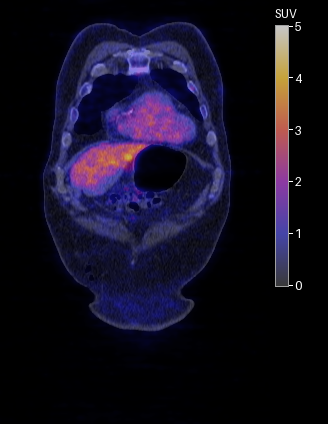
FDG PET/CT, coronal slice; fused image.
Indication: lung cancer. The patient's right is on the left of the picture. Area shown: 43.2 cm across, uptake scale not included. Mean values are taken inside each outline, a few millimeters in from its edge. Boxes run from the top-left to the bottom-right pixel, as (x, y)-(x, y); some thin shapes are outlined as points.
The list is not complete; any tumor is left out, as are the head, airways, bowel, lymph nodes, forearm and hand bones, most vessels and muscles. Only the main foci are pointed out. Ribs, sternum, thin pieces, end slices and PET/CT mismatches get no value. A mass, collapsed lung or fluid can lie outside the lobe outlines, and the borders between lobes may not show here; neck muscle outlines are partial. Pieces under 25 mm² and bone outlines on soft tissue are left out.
The plane lies in the front part of the trunk.
Liver, (70, 143)-(147, 198), SUVmean about 2.4. Right middle lobe (75, 92)-(128, 132): SUVmean about 0.3. Left upper lobe, outline (152, 71) (175, 71) (179, 73) (186, 89) (196, 98) (196, 106) (201, 114) (201, 119) (195, 117) (183, 102) (155, 80) (151, 76), SUVmean about 0.4. The right upper lobe is at (80, 75)-(135, 104), SUVmean about 0.4. The stomach is at (131, 144)-(187, 190), SUVmean about 0.2; in or next to it: peak SUV 4.2 in this picture. The myocardium is at (175, 114)-(194, 136). Right atrium: (108, 111)-(114, 115). The right ventricle is at (120, 92)-(182, 142), SUVmean about 1.9. Sternum at (126, 49)-(150, 74). Right rib at (71, 109)-(74, 113). Left ribs: (199, 107)-(206, 117) and (211, 131)-(215, 138).